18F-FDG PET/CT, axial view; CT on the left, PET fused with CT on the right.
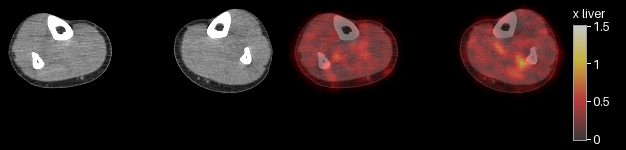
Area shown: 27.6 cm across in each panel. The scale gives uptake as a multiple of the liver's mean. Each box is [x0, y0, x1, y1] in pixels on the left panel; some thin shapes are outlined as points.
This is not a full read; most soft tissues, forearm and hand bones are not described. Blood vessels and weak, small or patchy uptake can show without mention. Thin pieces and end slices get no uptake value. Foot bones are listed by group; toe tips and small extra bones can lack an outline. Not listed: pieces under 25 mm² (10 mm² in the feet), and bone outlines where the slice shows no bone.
The slice passes through the lower legs.
Left fibula: [240, 48, 251, 64]. The right fibula is at [32, 52, 43, 69]. The left tibia is at [207, 12, 230, 38], about 0.1 x liver. Right tibia, [47, 15, 72, 40], about 0.1 x liver.